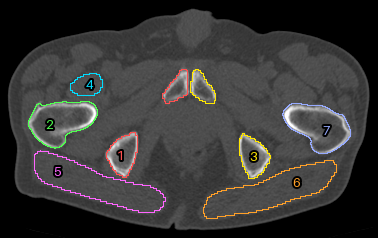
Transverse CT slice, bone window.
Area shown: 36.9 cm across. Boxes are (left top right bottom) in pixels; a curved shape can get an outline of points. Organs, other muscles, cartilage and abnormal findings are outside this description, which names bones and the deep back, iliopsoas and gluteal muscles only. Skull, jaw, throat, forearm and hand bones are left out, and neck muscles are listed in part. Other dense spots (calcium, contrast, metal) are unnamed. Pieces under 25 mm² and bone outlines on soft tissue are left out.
The slice passes through the pelvis.
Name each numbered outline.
1: right hip bone
2: right femur
3: left hip bone
4: right iliopsoas
5: right gluteus maximus
6: left gluteus maximus
7: left femur
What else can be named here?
Left iliopsoas: (275 74 310 98)